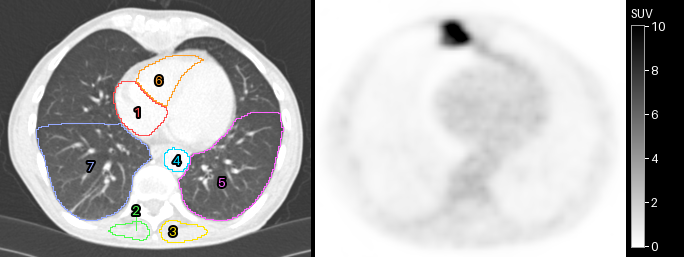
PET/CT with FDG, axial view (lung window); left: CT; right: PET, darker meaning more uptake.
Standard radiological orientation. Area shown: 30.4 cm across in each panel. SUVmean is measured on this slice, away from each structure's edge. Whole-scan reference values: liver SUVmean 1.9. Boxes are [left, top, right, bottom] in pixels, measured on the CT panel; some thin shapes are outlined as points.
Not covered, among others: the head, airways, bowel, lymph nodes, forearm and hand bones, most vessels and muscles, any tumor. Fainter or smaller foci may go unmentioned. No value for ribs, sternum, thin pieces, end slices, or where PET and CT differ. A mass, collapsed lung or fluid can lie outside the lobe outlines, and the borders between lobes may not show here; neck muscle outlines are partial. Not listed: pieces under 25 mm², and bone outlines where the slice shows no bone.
Chest.
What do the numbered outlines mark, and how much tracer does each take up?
1: right atrium, mean SUV 1.6, below the liver
2: right paraspinal muscles, mean SUV 1.1
3: left paraspinal muscles, mean SUV 0.9
4: aorta, mean SUV 1.9, similar to the liver
5: lower lobe of the left lung, mean SUV 0.5, well below the liver
6: right ventricle, mean SUV 1.3, below the liver
7: lower lobe of the right lung, mean SUV 0.5, well below the liver
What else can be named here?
Middle lobe of the right lung: [36, 29, 157, 128]; mean SUV 0.3, well below the liver
Upper lobe of the left lung: outline 198,36 223,39 243,53 268,81 277,98 278,111 250,111 235,118 236,89 228,70 203,49 175,51 185,39; mean SUV 0.4, well below the liver
Heart muscle: outline 204,59 220,63 231,75 235,87 231,123 220,137 209,142 202,142 198,136 215,129 227,111 227,86 217,69 211,66 201,69 172,114 168,111 168,101 182,76; mean SUV 1.4, below the liver
Left atrium: [168, 116, 197, 140]; mean SUV 1.7, similar to the liver
Left ventricle: [173, 67, 227, 135]; mean SUV 1.7, similar to the liver
Sternum: [146, 24, 161, 30]
Vertebrae (parts of two levels): [139, 166, 174, 183] and [136, 192, 161, 200] and [161, 203, 171, 211] and [136, 206, 144, 211] and [135, 210, 172, 229]
Right ribs: [48, 50, 66, 69] and [33, 87, 43, 102] and [28, 115, 35, 134] and [38, 153, 47, 185] and [122, 195, 136, 215] and [64, 213, 95, 228]
Left ribs: [244, 52, 264, 72] and [273, 84, 283, 98] and [282, 110, 289, 129] and [278, 146, 284, 169] and [172, 193, 196, 220] and [230, 196, 264, 226]
A focus of increased uptake lies in the chest, near the midline, next to the middle lobe of the right lung, at [123, 19, 161, 47]; peak above the display maximum of SUV 10. Focal uptake in the chest, near the midline, next to the right ventricle, at [164, 46, 169, 51]: SUV up to 2.8 here.